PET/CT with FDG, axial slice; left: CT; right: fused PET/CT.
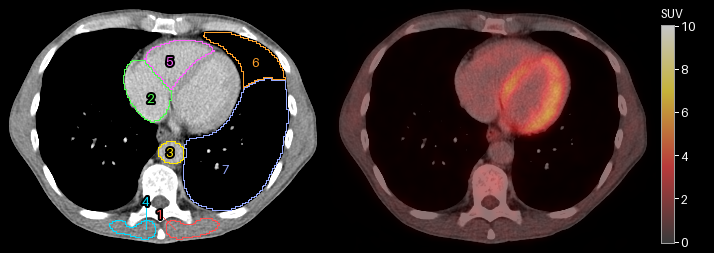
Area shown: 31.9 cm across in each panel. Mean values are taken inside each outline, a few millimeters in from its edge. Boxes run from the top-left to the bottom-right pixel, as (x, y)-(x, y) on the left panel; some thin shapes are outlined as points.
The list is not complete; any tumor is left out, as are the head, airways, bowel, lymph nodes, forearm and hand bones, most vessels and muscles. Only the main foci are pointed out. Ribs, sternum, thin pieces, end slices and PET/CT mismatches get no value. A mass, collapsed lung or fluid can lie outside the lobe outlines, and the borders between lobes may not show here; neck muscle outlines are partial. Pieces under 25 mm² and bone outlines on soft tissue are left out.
Chest.
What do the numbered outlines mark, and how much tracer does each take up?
1: left deep back muscles, SUVmean 0.8
2: right atrium, SUVmean 1.6
3: aorta, SUVmean 1.2
4: right deep back muscles, SUVmean 0.9
5: right ventricle, SUVmean 1.8
6: left upper lobe, SUVmean 0.2
7: left lower lobe, SUVmean 0.3
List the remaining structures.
Right lower lobe: (36, 75)-(157, 210); SUVmean 0.3
Right middle lobe: (43, 29)-(159, 100); SUVmean 0.2
Myocardium: outline (215, 50) (226, 52) (239, 64) (242, 91) (226, 119) (211, 128) (195, 128) (190, 121) (206, 120) (226, 105) (235, 85) (232, 67) (223, 57) (210, 60) (197, 79) (179, 95) (177, 106) (173, 102) (173, 87) (196, 61); SUVmean 4.1
Left atrium: (175, 107)-(189, 122)
Left ventricle: (178, 58)-(234, 120); SUVmean 3.0
Sternum: (152, 19)-(177, 33)
Vertebrae (parts of two levels): (129, 164)-(191, 225) and (158, 229)-(163, 237); SUVmean 1.9
Right ribs: (76, 24)-(88, 33) and (39, 50)-(52, 71) and (30, 95)-(38, 116) and (32, 130)-(38, 149) and (44, 166)-(60, 194) and (81, 211)-(108, 217)
Left ribs: (240, 27)-(256, 39) and (278, 54)-(289, 71) and (289, 97)-(296, 114) and (284, 130)-(291, 148) and (267, 163)-(280, 188) and (218, 209)-(245, 217)